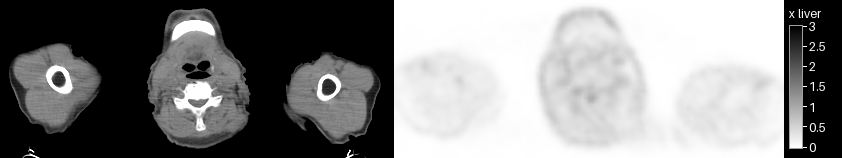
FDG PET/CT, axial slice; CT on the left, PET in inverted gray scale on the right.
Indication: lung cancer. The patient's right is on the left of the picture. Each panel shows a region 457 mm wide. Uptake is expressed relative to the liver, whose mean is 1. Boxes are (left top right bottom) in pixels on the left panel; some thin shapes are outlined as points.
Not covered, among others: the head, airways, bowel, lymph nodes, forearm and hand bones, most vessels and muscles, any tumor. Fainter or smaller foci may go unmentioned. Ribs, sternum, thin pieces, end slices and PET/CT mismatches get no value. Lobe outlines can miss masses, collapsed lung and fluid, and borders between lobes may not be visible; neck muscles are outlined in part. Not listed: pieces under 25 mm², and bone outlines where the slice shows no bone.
Level of the middle cervical spine.
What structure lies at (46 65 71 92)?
Right humerus, mean uptake 0.3 times the liver's.
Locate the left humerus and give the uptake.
At (318 73 340 99); mean uptake 0.3 times the liver's.
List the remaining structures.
Cervical vertebrae (parts of two levels): (186 83 207 98) and (205 87 211 97) and outline 185,89 190,96 187,102 196,108 202,107 210,98 221,96 217,105 208,106 200,115 203,129 196,129 197,115 189,107 180,108 174,102 174,98 185,97 183,92